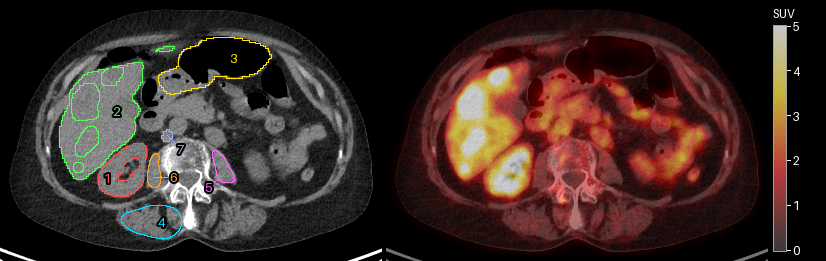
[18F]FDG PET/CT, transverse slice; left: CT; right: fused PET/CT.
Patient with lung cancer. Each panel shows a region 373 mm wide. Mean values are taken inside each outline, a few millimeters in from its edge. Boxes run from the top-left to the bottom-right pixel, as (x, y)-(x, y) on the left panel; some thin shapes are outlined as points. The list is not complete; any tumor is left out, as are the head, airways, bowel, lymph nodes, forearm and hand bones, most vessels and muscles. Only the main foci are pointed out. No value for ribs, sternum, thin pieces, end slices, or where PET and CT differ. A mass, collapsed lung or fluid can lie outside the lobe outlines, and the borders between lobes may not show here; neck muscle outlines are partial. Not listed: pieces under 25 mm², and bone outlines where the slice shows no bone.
Abdomen.
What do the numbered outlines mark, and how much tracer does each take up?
1: right kidney, above the display maximum of SUV 5
2: liver, mean SUV 2.5
3: stomach with its contents, mean SUV 0.6
4: right paraspinal muscles, mean SUV 0.8
5: left psoas muscle, mean SUV 0.9
6: right psoas muscle, mean SUV 1.0
7: IVC
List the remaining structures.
Left kidney: (244, 157)-(268, 181)
Pancreas: (163, 94)-(203, 118); mean SUV 2.3
Aorta: (169, 117)-(186, 134); mean SUV 2.7
Left paraspinal muscles: (198, 197)-(262, 238); mean SUV 0.8
Vertebrae (parts of two levels): outline (183, 139) (197, 141) (204, 147) (208, 157) (208, 176) (232, 193) (217, 189) (207, 202) (205, 193) (194, 187) (190, 227) (184, 224) (188, 205) (186, 192) (200, 175) (189, 170) (177, 173) (174, 177) (180, 186) (173, 192) (172, 202) (161, 191) (169, 180) (163, 163) (166, 147) and (194, 189)-(205, 200) and (173, 191)-(184, 202); mean SUV 1.5
Increased uptake in or close to the right kidney lies at (108, 151)-(140, 191); peak above the display maximum of SUV 5.
There is increased uptake at (72, 86)-(97, 117), (76, 128)-(98, 155) and (104, 69)-(121, 85) (highest among them: peak above the display maximum of SUV 5).